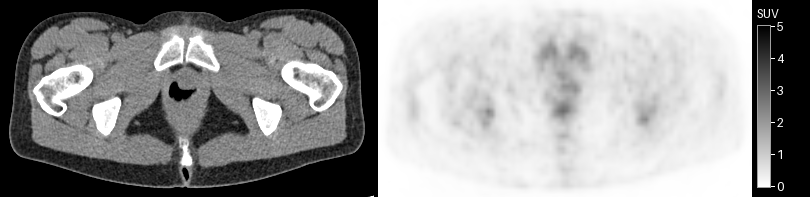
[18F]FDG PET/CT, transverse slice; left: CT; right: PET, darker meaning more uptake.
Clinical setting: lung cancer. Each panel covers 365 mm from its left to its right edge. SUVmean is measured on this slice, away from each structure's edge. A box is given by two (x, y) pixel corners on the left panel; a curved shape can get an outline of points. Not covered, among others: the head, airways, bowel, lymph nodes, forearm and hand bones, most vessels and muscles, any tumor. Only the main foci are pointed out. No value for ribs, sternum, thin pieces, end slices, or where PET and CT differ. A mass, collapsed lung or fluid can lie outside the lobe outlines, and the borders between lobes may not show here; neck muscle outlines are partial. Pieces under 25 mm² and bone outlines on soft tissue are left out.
The slice passes through the pelvis.
| Structure | Location | Uptake |
|---|---|---|
| left gluteus maximus | (202, 109)-(342, 166) | SUVmean 0.4 |
| right gluteus maximus | (34, 113)-(167, 163) | SUVmean 0.4 |
| left iliopsoas | (265, 33)-(298, 55) | SUVmean 0.5 |
| right iliopsoas | (74, 33)-(108, 58) | SUVmean 0.5 |
| left pubic bone | (186, 32)-(218, 71) | SUVmean 1.8 |
| left ischium | (253, 98)-(281, 135) | SUVmean 1.5 |
| right pubic bone | (154, 33)-(182, 71) | SUVmean 1.8 |
| right ischium | (92, 98)-(119, 134) | SUVmean 1.4 |
| coccyx or lowest sacrum | (182, 149)-(190, 165) | - |
| left femur | (281, 61)-(341, 111) | SUVmean 0.5 |
| right femur | (33, 64)-(93, 115) | SUVmean 0.4 |